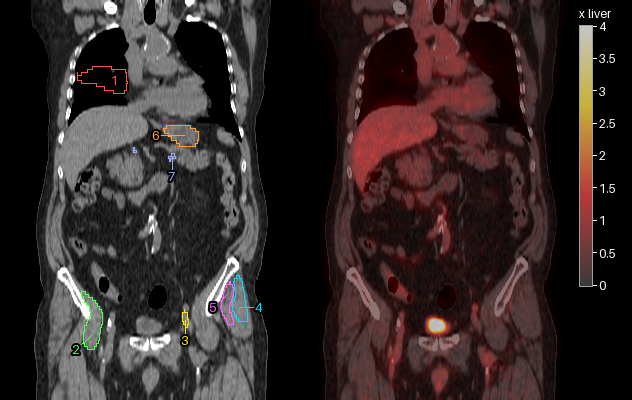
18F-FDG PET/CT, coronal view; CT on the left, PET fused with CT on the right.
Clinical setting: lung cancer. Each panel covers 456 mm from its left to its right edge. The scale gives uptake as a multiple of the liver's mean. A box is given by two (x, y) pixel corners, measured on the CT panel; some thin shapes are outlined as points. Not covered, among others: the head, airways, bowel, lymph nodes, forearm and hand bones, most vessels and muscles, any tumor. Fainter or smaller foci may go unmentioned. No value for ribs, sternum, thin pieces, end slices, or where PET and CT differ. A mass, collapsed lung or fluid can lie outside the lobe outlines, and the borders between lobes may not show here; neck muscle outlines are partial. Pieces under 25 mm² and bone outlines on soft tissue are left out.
The plane lies in the middle of the trunk.
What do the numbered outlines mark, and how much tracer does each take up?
1: right middle lobe, mean uptake 0.3 times the liver's
2: right iliopsoas, mean uptake 0.4 times the liver's
3: left external iliac or femoral vein
4: left gluteus medius, mean uptake 0.3 times the liver's
5: left gluteus minimus, mean uptake 0.3 times the liver's
6: stomach, mean uptake 0.6 times the liver's
7: portal and splenic vein
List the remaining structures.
Urinary bladder: (136, 316)-(160, 333); peak above 4 times the liver's mean, the top of the scale
Liver: (62, 106)-(147, 190); mean uptake on this slice 1.1 times the whole liver's mean
Left lower lobe: (212, 97)-(240, 140)
Right lower lobe: (69, 81)-(124, 121); mean uptake 0.3 times the liver's
Left upper lobe: (175, 22)-(230, 99) and (210, 109)-(218, 115); mean uptake 0.2 times the liver's
Right upper lobe: (75, 28)-(126, 74); mean uptake 0.2 times the liver's
Pancreas: (118, 153)-(142, 186) and (171, 144)-(210, 171); mean uptake 0.6 times the liver's
Spleen: (218, 128)-(233, 146)
Left thyroid lobe: (156, 6)-(166, 27); mean uptake 0.6 times the liver's
Right thyroid lobe: (133, 0)-(142, 24)
Myocardium: outline (192, 75) (193, 78) (199, 78) (201, 81) (206, 94) (206, 108) (200, 112) (200, 115) (195, 115) (194, 118) (172, 118) (170, 112) (189, 112) (190, 109) (195, 109) (199, 105) (198, 94) (193, 90) (192, 86) (177, 86) (177, 81) (180, 78) (191, 78); mean uptake 0.4 times the liver's
Left atrium: (147, 87)-(176, 111); mean uptake 0.8 times the liver's
Right atrium: (136, 100)-(147, 105)
Left ventricle: (169, 87)-(198, 111); mean uptake 0.8 times the liver's
Aorta: (144, 34)-(168, 58) and (148, 216)-(155, 224); mean uptake 0.8 times the liver's
Left common iliac artery: (152, 228)-(160, 252)
Left external iliac artery: (182, 303)-(188, 311)
Right common iliac artery: (138, 225)-(151, 236)
Right external iliac or femoral artery: (107, 312)-(114, 330)
Right femoral artery: (100, 344)-(102, 352)
Right external iliac or femoral vein: (106, 325)-(115, 352)
Inferior vena cava: (127, 103)-(147, 118); mean uptake 0.8 times the liver's
Pulmonary artery: (148, 56)-(176, 74); mean uptake 0.8 times the liver's
Right gluteus medius: (52, 294)-(61, 318)
Right gluteus minimus: (62, 284)-(73, 318)
Left iliopsoas: outline (222, 266) (224, 268) (221, 277) (207, 297) (203, 309) (206, 321) (216, 331) (217, 343) (214, 349) (204, 349) (199, 343) (191, 318) (193, 300) (204, 290) (204, 287) (210, 283) (212, 278) (216, 277); mean uptake 0.3 times the liver's
Left ilium: outline (228, 259) (236, 259) (238, 268) (225, 281) (220, 299) (217, 300) (214, 306) (214, 311) (211, 312) (211, 315) (206, 315) (207, 300) (212, 291) (215, 290) (218, 281) (221, 280); mean uptake 0.4 times the liver's
Left pubic bone: (150, 334)-(169, 349); mean uptake 0.5 times the liver's
Right ilium: outline (60, 269) (66, 269) (70, 275) (81, 299) (88, 306) (89, 318) (83, 315) (80, 306) (74, 302) (69, 287) (58, 277); mean uptake 0.5 times the liver's
Right pubic bone: (130, 337)-(148, 349); mean uptake 0.3 times the liver's
Left clavicle: (185, 0)-(194, 5)
Right clavicle: (105, 3)-(115, 15)
Right ribs: (107, 25)-(117, 30) and (89, 34)-(94, 40) and (75, 47)-(80, 55) and (70, 62)-(74, 68) and (70, 75)-(74, 83) and (67, 91)-(71, 99) and (65, 109)-(69, 118) and (59, 131)-(63, 143) and (58, 166)-(61, 177)
Left ribs: (188, 16)-(198, 21) and (209, 22)-(215, 27) and (222, 34)-(227, 40) and (226, 50)-(230, 55) and (228, 66)-(231, 71) and (231, 84)-(235, 93) and (231, 103)-(235, 111) and (239, 128)-(242, 136) and (242, 159)-(245, 171)